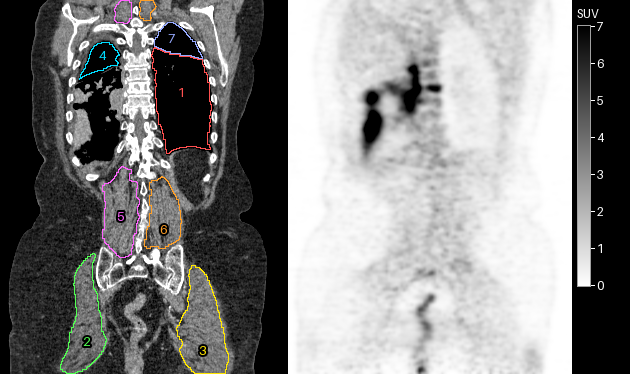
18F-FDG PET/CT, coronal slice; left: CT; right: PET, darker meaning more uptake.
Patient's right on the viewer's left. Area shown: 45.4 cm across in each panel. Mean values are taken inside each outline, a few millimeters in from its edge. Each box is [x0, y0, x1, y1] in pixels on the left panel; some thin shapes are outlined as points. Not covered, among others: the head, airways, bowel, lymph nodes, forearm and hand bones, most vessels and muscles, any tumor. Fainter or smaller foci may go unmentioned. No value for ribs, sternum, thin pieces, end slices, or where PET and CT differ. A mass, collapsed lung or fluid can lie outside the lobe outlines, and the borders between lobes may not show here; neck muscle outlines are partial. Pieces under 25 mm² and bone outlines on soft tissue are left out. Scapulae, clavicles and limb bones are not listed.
The plane lies in the back part of the trunk.
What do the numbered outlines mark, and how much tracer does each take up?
1: left lower lobe, SUVmean 0.6
2: right gluteus maximus, SUVmean 0.8
3: left gluteus maximus, SUVmean 0.9
4: right upper lobe, SUVmean 1.2
5: right deep back muscles, SUVmean 1.2
6: left deep back muscles, SUVmean 1.4
7: left upper lobe, SUVmean 0.5
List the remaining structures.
Right lower lobe: [75, 67, 120, 161] and [73, 104, 78, 108]; SUVmean 1.2
Left hip bone: [165, 244, 183, 294]; SUVmean 1.7
Right hip bone: [95, 247, 112, 289]; SUVmean 1.2
Sacrum: [107, 263, 146, 286] and outline 142,255 145,255 149,260 157,257 157,260 166,268 170,275 167,278 165,288 156,281 156,272 152,263 144,261 and [126, 255, 134, 264]; SUVmean 1.6
Vertebrae (parts of 17 levels): [132, 6, 137, 13] and [130, 17, 142, 26] and [116, 23, 134, 36] and [137, 23, 152, 35] and [141, 36, 145, 46] and [126, 37, 131, 46] and [127, 52, 148, 66] and [127, 67, 148, 80] and [127, 82, 150, 92] and [126, 95, 150, 106] and [129, 108, 136, 117] and [141, 108, 148, 117] and [144, 122, 150, 131] and [128, 123, 132, 131] and [141, 133, 152, 156] and [126, 134, 138, 159] and [137, 152, 157, 177] and [129, 155, 132, 164] and [151, 172, 155, 177] and [140, 182, 145, 194] and [142, 199, 148, 213] and [139, 214, 148, 226] and [137, 228, 143, 240] and [135, 241, 141, 252] and [151, 249, 157, 255]; SUVmean 2.4 away from the focus
Right ribs: [93, 23, 115, 31] and [117, 37, 125, 43] and [79, 41, 87, 50] and [123, 50, 126, 57] and [73, 60, 79, 68] and [69, 77, 74, 85] and [67, 94, 72, 102] and [122, 104, 127, 113] and [66, 112, 70, 120] and [121, 121, 126, 129] and [66, 132, 70, 143] and [117, 141, 124, 151] and [73, 157, 78, 165] and [85, 174, 97, 179]
Left ribs: [179, 21, 192, 29] and [154, 22, 164, 29] and [147, 37, 153, 44] and [197, 41, 204, 50] and [147, 49, 150, 57] and [204, 59, 209, 68] and [210, 77, 214, 85] and [211, 94, 216, 104] and [150, 104, 153, 113] and [211, 112, 216, 122] and [150, 121, 156, 129] and [211, 132, 216, 141] and [154, 137, 162, 146] and [210, 154, 215, 162] and [161, 159, 169, 167] and [204, 174, 209, 180]
Increased uptake in the chest, right of the midline, next to the right lower lobe covers [74, 89, 95, 153] (peak above SUV 7, the top of the scale). Increased uptake in the chest, right of the midline, next to the right lower lobe and the spine covers [97, 62, 135, 116] (peak above SUV 7, the top of the scale). Focal uptake at the edge of the spine, at [137, 84, 152, 91]: peak above SUV 7, the top of the scale. Focal uptake in the region below the hip bones, near the midline, at [130, 367, 134, 372]: peak SUV 5.8 in this picture.
Further areas of uptake in the abdomen or pelvis: [130, 307, 134, 310] and [141, 296, 143, 299]; highest among them: peak SUV 4.8 in this picture.